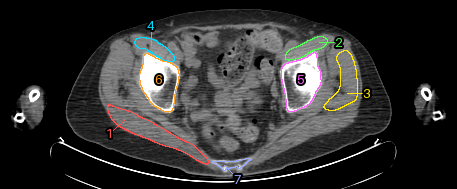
Transverse CT slice, soft-tissue window.
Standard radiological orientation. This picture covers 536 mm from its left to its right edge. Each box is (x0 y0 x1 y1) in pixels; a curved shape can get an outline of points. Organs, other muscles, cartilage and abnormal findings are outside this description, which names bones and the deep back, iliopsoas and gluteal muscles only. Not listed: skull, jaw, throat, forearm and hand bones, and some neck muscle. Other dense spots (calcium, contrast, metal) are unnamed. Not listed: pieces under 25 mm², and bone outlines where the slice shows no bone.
Pelvis.
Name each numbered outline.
1: right gluteus maximus
2: left iliopsoas muscle
3: left gluteus medius
4: right iliopsoas muscle
5: left iliac bone and acetabulum
6: right iliac bone and acetabulum
7: coccyx or lowest sacrum
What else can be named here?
Left gluteus maximus: outline 355,101 356,114 347,125 316,134 276,156 259,158 263,148 305,121 334,112
Right gluteus medius: (100 52 130 106)
Left gluteus minimus: outline 330,51 335,53 336,61 334,84 325,99 315,106 310,106 325,78
Right gluteus minimus: outline 127,51 130,54 131,72 146,98 146,103 130,92 122,77 122,59